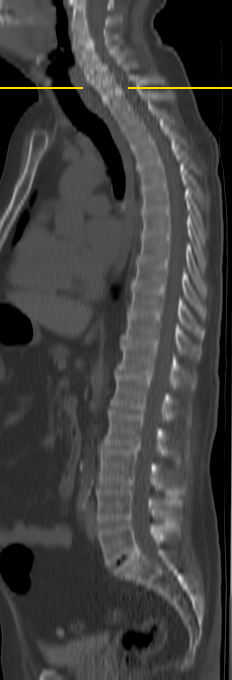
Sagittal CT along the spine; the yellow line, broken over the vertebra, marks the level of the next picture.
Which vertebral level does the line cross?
The line crosses the C7 vertebral body.
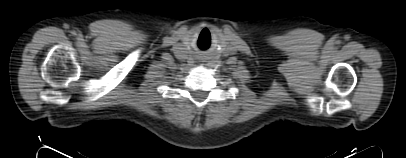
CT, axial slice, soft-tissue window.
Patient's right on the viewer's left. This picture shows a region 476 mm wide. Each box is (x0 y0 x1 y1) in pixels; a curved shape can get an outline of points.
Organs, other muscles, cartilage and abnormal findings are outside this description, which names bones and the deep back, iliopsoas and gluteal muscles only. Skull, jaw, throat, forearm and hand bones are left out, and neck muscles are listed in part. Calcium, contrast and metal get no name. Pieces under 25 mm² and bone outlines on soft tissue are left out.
Anatomy:
- Part of C6: (196 66 203 69)
- C7 vertebra: (184 69 216 89) and (192 96 215 106) and (221 80 229 84)
- Part of T1: (163 87 192 99) and (209 89 234 99)
- Right 1st rib: (158 87 166 90)
- Left clavicle: (313 98 322 108)
- Right clavicle: outline 134,53 134,62 118,83 95,99 87,98 81,83 100,78
- Left humerus: (327 63 356 96)
- Right humerus: (42 45 79 88)
- Left scapula: (327 95 348 111)
- Right scapula: (43 88 68 102)
- Left deep back muscles (part): (204 102 231 124)
- Right deep back muscles (part): (167 99 192 122)